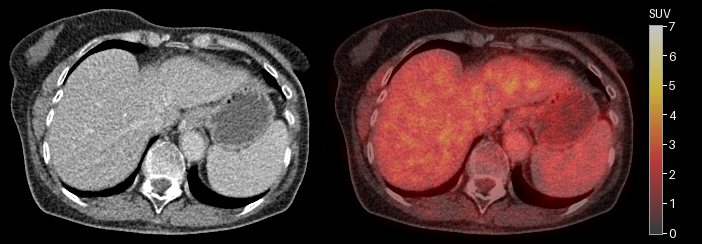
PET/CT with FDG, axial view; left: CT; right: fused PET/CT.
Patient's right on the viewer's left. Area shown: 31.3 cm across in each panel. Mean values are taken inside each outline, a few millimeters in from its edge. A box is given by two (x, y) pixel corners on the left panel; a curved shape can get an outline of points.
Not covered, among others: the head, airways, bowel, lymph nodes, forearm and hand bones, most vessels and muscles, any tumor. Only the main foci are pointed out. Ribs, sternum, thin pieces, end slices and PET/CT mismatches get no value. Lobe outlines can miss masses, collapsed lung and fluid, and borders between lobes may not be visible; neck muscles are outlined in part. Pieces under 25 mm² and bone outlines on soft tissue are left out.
Lower chest and upper abdomen.
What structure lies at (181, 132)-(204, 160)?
Aorta, SUVmean about 2.3, similar to the liver.
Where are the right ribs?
At (79, 41)-(93, 55) and (57, 69)-(67, 85) and (53, 90)-(61, 102) and (47, 110)-(52, 125) and (44, 143)-(49, 163) and (64, 189)-(86, 205).
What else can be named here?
Right deep back muscles: (101, 197)-(152, 219); SUVmean about 1.0
Vertebrae (parts of two levels): (145, 141)-(184, 192) and (144, 180)-(150, 188) and outline (142, 187) (149, 189) (159, 197) (166, 197) (168, 193) (180, 194) (168, 200) (158, 212) (153, 201) (141, 191); SUVmean about 1.5
Right lower lobe: (67, 186)-(91, 196) and (101, 193)-(113, 196)
Right middle lobe: outline (105, 41) (126, 41) (127, 43) (141, 44) (141, 48) (138, 51) (130, 51) (118, 46) (110, 46) (90, 52) (82, 59) (91, 49)
Liver: (50, 49)-(243, 188); SUVmean about 2.6
Left upper lobe: (264, 72)-(272, 82)
Left ribs: (265, 64)-(277, 77) and (282, 86)-(290, 97) and (285, 112)-(294, 123) and (284, 149)-(289, 166) and (238, 200)-(261, 216)
Stomach: (199, 80)-(274, 149); SUVmean about 1.9, below the liver
Left deep back muscles: (164, 203)-(217, 223); SUVmean about 1.0
Spleen: (207, 121)-(287, 196); SUVmean about 2.0, below the liver
Left lower lobe: outline (191, 167) (197, 169) (198, 179) (221, 195) (219, 198) (224, 202) (245, 201) (263, 194) (237, 208) (208, 205) (191, 192) (188, 185) and (270, 78)-(278, 88)
Inferior vena cava: (147, 113)-(163, 131); SUVmean about 2.6, similar to the liver